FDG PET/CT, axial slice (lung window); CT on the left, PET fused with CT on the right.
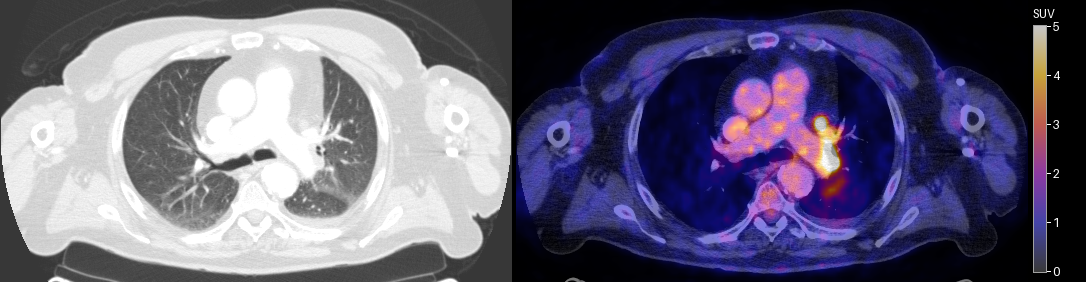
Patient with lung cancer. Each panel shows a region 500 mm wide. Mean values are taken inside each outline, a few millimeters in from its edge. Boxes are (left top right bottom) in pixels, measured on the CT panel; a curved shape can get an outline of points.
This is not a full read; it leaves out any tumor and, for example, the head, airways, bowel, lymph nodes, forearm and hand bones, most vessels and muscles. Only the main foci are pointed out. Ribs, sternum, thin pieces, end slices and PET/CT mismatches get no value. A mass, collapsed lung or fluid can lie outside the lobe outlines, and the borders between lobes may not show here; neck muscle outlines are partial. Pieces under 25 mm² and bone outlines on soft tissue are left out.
Thoracic level.
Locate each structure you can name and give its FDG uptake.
On this slice:
Left lower lobe: (284 181 353 225); SUVmean about 1.3
Right lower lobe: outline 228,177 237,181 237,191 227,211 213,225 202,230 181,228 206,208; SUVmean about 0.8
Left upper lobe: (321 57 377 204); SUVmean about 0.7
Right upper lobe: (123 55 228 227); SUVmean about 0.6
Aorta: (218 80 253 116) and (261 163 296 196); SUVmean about 2.3
Pulmonary artery: outline 269,66 282,66 287,71 290,87 283,120 307,145 313,157 313,167 308,171 300,170 270,137 240,151 221,153 215,148 235,123 254,110 255,81; SUVmean about 2.4
Left deep back muscles: (261 232 297 251); SUVmean about 0.9
Right deep back muscles: (218 231 250 250); SUVmean about 0.8
Left humerus: (444 105 468 131); SUVmean about 0.6
Right humerus: (31 121 53 146); SUVmean about 0.6
Left scapula: outline 396,207 400,207 402,210 400,216 391,225 377,232 363,246 360,245 361,240 375,231
Right scapula: outline 104,204 115,209 124,226 132,234 146,238 148,241 131,236 118,221 104,217 98,210
Sternum: (232 32 262 48)
Vertebrae (parts of two levels): (238 181 271 211) and (260 215 270 225) and (238 217 250 225) and (238 223 268 241) and (275 228 288 237); SUVmean about 2.4
Right ribs: (172 52 180 57) and (112 103 125 153) and (121 183 145 217) and outline 233,205 239,213 219,239 202,242 188,242 183,239 203,234 221,225 232,214
Left ribs: (301 40 317 50) and (371 92 387 140) and (366 169 384 208) and outline 274,204 283,215 302,226 337,229 339,233 330,239 294,237 272,215
There is a focus of increased uptake in the chest, left of the midline, next to the pulmonary artery and the left upper lobe (peak over SUV 5, where the scale ends), at (307 138 322 171). Focal uptake in the chest, left of the midline, at (299 117 309 130): peak over SUV 5, where the scale ends.